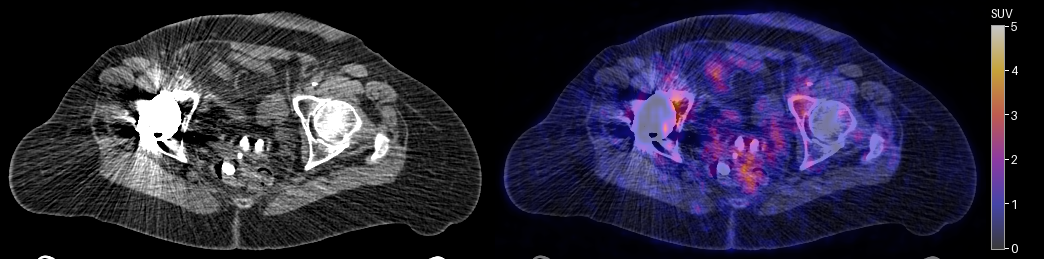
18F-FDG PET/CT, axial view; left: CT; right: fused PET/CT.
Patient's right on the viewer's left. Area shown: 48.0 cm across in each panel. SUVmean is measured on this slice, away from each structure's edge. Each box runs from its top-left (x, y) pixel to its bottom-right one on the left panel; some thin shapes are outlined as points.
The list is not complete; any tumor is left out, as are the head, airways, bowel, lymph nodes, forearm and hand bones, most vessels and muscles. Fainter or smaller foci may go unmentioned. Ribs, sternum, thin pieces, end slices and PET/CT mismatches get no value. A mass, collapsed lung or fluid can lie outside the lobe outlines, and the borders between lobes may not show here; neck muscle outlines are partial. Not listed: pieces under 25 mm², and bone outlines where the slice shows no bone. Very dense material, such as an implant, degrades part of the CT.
The slice passes through the pelvis.
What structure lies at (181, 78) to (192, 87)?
Right external iliac or femoral vein.
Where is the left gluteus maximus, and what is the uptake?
Outline (387, 161) (399, 164) (396, 173) (388, 180) (327, 193) (282, 214) (270, 214) (267, 210) (270, 199) (284, 188) (344, 168); mean SUV 0.6.
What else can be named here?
Bladder: (257, 100) to (282, 120) and (217, 98) to (243, 120); SUV up to 2.1 here
Right external iliac or femoral artery: (175, 70) to (182, 80)
Left external iliac or femoral vein: (303, 84) to (312, 93)
Right gluteus maximus: (101, 147) to (216, 212); mean SUV 0.7
Left iliopsoas muscle: (318, 76) to (353, 97); mean SUV 0.9
Right pelvic bone: (138, 82) to (200, 161); mean SUV 1.2
Coccyx or lowest sacrum: (238, 199) to (251, 206)
Left external iliac or femoral artery: (310, 74) to (322, 84)
Left pelvic bone around the acetabulum: outline (298, 94) (328, 99) (317, 114) (316, 129) (311, 122) (312, 132) (317, 136) (317, 131) (329, 141) (348, 144) (333, 157) (306, 170) (309, 141) (292, 104) (293, 96); mean SUV 1.5
Left femur: (313, 99) to (364, 146) and (370, 133) to (389, 163); mean SUV 0.8
Right femur: (137, 95) to (181, 139); mean SUV 0.6